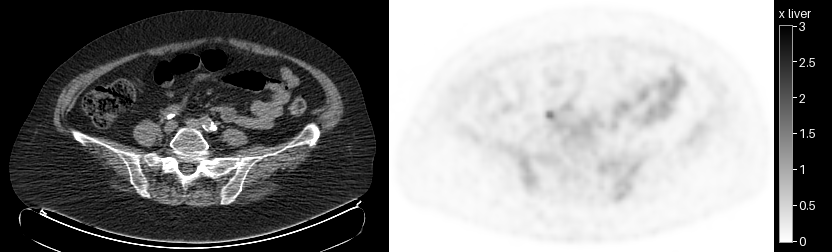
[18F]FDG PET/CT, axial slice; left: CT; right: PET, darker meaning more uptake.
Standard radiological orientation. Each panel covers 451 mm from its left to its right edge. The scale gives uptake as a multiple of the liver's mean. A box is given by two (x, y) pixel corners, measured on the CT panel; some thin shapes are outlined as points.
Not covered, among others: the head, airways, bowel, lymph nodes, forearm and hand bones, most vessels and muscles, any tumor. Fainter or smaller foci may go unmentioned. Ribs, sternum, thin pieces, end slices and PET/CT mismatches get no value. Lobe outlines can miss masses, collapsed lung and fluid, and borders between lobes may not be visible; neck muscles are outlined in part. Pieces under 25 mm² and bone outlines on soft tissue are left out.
Pelvis.
[{"structure": "left iliac artery", "location": "(200, 116)-(216, 131)"}, {"structure": "right iliac artery", "location": "(163, 105)-(180, 118)"}, {"structure": "left iliac vein", "location": "(185, 118)-(200, 129)"}, {"structure": "right common iliac vein", "location": "(164, 121)-(176, 132)"}, {"structure": "left paraspinal muscles", "location": "(188, 183)-(216, 206)", "uptake": "about 0.3 x liver"}, {"structure": "right paraspinal muscles", "location": "(151, 177)-(180, 203)", "uptake": "about 0.3 x liver"}, {"structure": "left gluteus maximus", "location": "(245, 183)-(275, 199)", "uptake": "about 0.2 x liver"}, {"structure": "right gluteus maximus", "location": "(118, 186)-(126, 190)"}, {"structure": "left gluteus medius", "location": "(247, 145)-(309, 184)", "uptake": "about 0.2 x liver"}, {"structure": "right gluteus medius", "location": "(85, 146)-(126, 176)", "uptake": "about 0.3 x liver"}, {"structure": "left psoas muscle", "location": "(222, 129)-(245, 146)", "uptake": "about 0.3 x liver"}, {"structure": "left iliacus muscle", "location": "(241, 146)-(273, 155)"}, {"structure": "right psoas muscle", "location": "(134, 122)-(160, 144)", "uptake": "about 0.3 x liver"}, {"structure": "right iliacus muscle", "location": "(108, 141)-(130, 149)"}, {"structure": "left iliac bone", "location": "outline (310, 124) (318, 129) (318, 137) (313, 144) (298, 145) (255, 162) (248, 170) (239, 193) (229, 203) (221, 203) (222, 188) (235, 175) (242, 158) (257, 157) (271, 149) (282, 148) (295, 140)", "uptake": "about 0.6 x liver"}, {"structure": "right iliac bone", "location": "outline (73, 131) (136, 154) (147, 184) (148, 196) (137, 191) (130, 181) (125, 163) (113, 151) (96, 143) (82, 143) (75, 138)", "uptake": "about 0.7 x liver"}, {"structure": "sacrum", "location": "outline (150, 153) (160, 158) (174, 158) (177, 169) (184, 176) (190, 176) (196, 171) (199, 163) (195, 158) (238, 158) (239, 163) (214, 178) (201, 174) (185, 189) (175, 171) (166, 172) (161, 165) (149, 165) (140, 156)", "uptake": "about 0.6 x liver"}, {"structure": "vertebra", "location": "(170, 129)-(208, 155)", "uptake": "about 0.6 x liver"}]